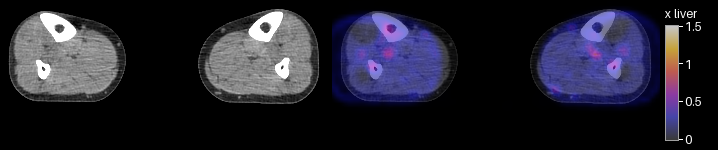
FDG PET/CT, axial slice; left: CT; right: fused PET/CT.
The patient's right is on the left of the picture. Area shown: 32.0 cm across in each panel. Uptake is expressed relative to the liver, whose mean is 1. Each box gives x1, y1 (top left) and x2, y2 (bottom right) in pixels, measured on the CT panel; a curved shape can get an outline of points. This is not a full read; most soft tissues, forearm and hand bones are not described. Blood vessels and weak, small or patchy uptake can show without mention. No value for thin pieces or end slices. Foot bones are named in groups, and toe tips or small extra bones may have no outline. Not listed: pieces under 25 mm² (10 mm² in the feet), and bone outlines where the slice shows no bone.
Lower legs.
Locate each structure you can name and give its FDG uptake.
Structures:
Left fibula: x1=275 y1=57 x2=288 y2=78
Right fibula: x1=36 y1=60 x2=50 y2=78
Left tibia: x1=249 y1=11 x2=282 y2=41; mean uptake 0.3 times the liver's
Right tibia: x1=40 y1=13 x2=75 y2=42; mean uptake 0.4 times the liver's